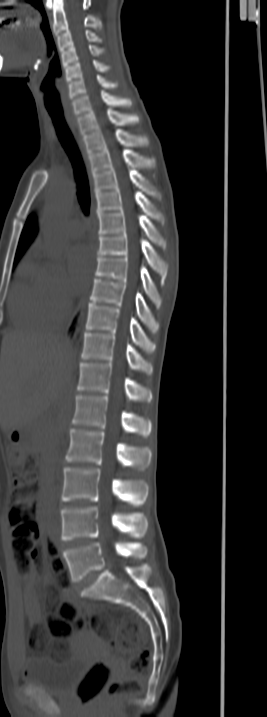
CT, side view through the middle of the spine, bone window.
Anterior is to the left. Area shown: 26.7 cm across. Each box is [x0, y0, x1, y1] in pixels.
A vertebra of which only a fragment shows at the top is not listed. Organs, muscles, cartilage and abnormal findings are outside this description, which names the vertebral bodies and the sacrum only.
Vertebral levels from the top down:
- C2: [53, 0, 66, 35] (cut by the top edge)
- C3: [58, 34, 71, 48]
- C4: [62, 49, 76, 62]
- C5: [65, 66, 80, 77]
- C6: [69, 81, 83, 95]
- C7: [73, 97, 89, 112]
- T1: [78, 114, 96, 131]
- T2: [84, 132, 105, 150]
- T3: [90, 153, 110, 170]
- T4: [93, 171, 116, 188]
- T5: [97, 192, 121, 209]
- T6: [100, 213, 124, 233]
- T7: [100, 237, 127, 254]
- T8: [97, 258, 127, 278]
- T9: [92, 281, 124, 302]
- T10: [87, 306, 118, 329]
- T11: [83, 334, 113, 359]
- T12: [78, 363, 110, 389]
- L1: [73, 396, 106, 425]
- L2: [67, 429, 103, 461]
- L3: [62, 468, 99, 499]
- L4: [62, 507, 97, 539]
- L5: [65, 543, 103, 579]
- Sacrum and coccyx: [81, 567, 167, 707]